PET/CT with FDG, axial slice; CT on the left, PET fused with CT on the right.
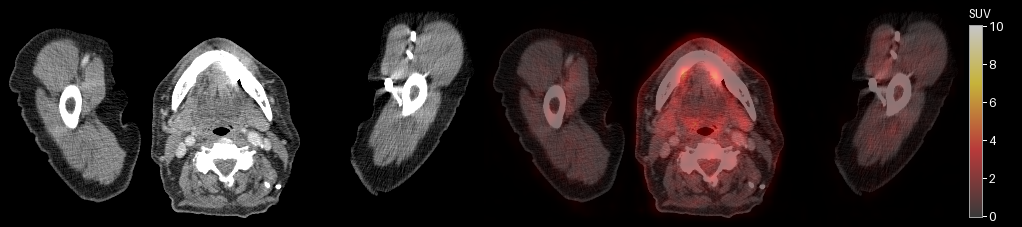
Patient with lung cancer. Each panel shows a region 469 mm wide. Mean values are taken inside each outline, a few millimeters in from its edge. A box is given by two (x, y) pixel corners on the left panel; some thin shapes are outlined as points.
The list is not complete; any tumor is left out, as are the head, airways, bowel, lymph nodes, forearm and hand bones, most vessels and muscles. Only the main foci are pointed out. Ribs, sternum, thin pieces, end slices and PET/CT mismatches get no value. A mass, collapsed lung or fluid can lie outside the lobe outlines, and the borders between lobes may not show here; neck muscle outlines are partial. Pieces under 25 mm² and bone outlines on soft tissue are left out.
Level of the middle cervical spine.
Outlined structures:
Left humerus: (399, 72)-(426, 115); SUVmean about 0.9
Right humerus: (60, 85)-(81, 128); SUVmean about 1.0
Cervical vertebra: (194, 144)-(255, 186); SUVmean about 2.0
There is a focus of increased uptake at the level of the middle of the neck, over 4 cm in front of the spine (peak SUV 4.8 in this picture), at (193, 66)-(207, 88). A focus of increased uptake lies at the level of the middle of the neck, over 4 cm in front of the spine, near the midline, at (219, 64)-(238, 87); peak SUV 4.5 in this picture. There is a focus of increased uptake at the level of the middle of the neck, right of the midline, in front of the spine (peak SUV 4.3 in this picture), at (200, 118)-(218, 132). A focus of increased uptake lies at the level of the middle of the neck, near the midline, in front of the spine, at (225, 117)-(239, 137); peak SUV 3.8 in this picture. Focal uptake at the level of the middle of the neck, over 4 cm in front of the spine, at (236, 49)-(247, 60): peak SUV 3.7 in this picture. A focus of increased uptake lies at the level of the middle of the neck, left of the midline, in front of the spine, at (254, 114)-(263, 128); peak SUV 3.5 in this picture.